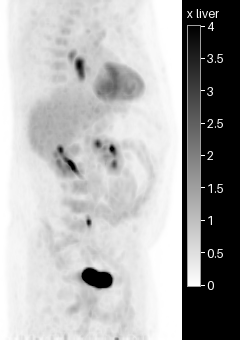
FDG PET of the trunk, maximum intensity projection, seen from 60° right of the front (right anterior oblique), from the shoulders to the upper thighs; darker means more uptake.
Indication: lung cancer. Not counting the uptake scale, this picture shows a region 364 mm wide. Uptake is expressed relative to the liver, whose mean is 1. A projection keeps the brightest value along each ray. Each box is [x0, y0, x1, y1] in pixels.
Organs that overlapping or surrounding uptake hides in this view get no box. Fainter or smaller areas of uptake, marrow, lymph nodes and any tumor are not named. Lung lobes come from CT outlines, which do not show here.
| Structure | Location | Uptake |
|---|---|---|
| heart | [68, 57, 145, 105] | peak uptake 2.5 times the liver's mean |
| liver | [24, 84, 124, 170] | projected value about 1.1 x the liver's mean |
| left kidney | [84, 132, 125, 180] | peak over 4 x liver, where the scale ends |
| right kidney | [42, 139, 81, 190] | peak over 4 x liver, where the scale ends |
| urinary bladder | [76, 267, 115, 290] | peak over 4 x liver, where the scale ends |
There is a focus of increased uptake in the chest, left of the midline (peak over 4 x liver, where the scale ends), at [73, 57, 88, 80]. Focal uptake in the chest, near the midline, at [67, 49, 76, 63]: peak uptake 2.2 times the liver's mean.
Further areas of uptake project over the abdomen or pelvis at [85, 217, 92, 225]; peak uptake 3.9 times the liver's mean.